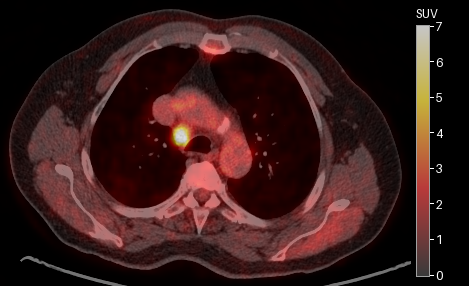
18F-FDG PET/CT, axial slice; PET fused with CT.
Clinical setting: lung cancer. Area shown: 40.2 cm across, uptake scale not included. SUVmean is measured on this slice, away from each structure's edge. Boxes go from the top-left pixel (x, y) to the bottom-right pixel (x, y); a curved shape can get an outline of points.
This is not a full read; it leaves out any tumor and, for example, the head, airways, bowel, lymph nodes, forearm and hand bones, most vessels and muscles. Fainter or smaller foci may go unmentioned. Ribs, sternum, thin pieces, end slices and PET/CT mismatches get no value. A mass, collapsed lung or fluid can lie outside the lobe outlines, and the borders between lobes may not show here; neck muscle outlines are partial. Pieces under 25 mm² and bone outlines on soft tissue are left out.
The slice passes through the chest.
| Structure | Location | Uptake |
|---|---|---|
| left lower lobe | (231, 189) to (299, 217) | - |
| left upper lobe | (212, 53) to (319, 200) | SUVmean about 0.6 |
| right upper lobe | (91, 47) to (196, 206) | SUVmean about 0.6 |
| aorta | (174, 87) to (221, 128) and (220, 133) to (251, 177) | SUVmean about 2.1 |
| left deep back muscles | (206, 215) to (238, 237) | SUVmean about 0.8 |
| right deep back muscles | (162, 213) to (193, 234) | SUVmean about 1.1 |
| left scapula | outline (340, 199) (346, 199) (349, 202) (347, 206) (341, 210) (331, 211) (318, 230) (293, 242) (282, 259) (273, 258) (294, 239) (318, 227) (329, 206) | - |
| right scapula | outline (57, 164) (71, 170) (72, 190) (76, 198) (100, 224) (120, 239) (119, 245) (91, 234) (94, 230) (93, 221) (72, 196) (70, 181) (56, 170) | SUVmean about 1.1 |
| sternum | (200, 33) to (229, 53) | - |
| vertebrae (parts of two levels) | (185, 163) to (221, 189) and (183, 193) to (196, 206) and (206, 195) to (219, 206) and (165, 204) to (184, 217) and (192, 209) to (208, 232) and (222, 209) to (236, 220) | - |
| right ribs | outline (154, 41) (159, 48) (145, 52) (134, 59) (117, 81) (92, 125) (91, 119) (95, 107) (102, 102) (118, 75) (140, 50) (151, 46) and (82, 150) to (93, 183) and outline (182, 182) (185, 185) (184, 194) (167, 206) (161, 217) (126, 215) (117, 211) (117, 207) (134, 210) (156, 206) (170, 198) | - |
| left ribs | outline (277, 56) (280, 59) (287, 59) (298, 72) (315, 104) (321, 131) (319, 131) (316, 118) (299, 79) (284, 63) (275, 60) (274, 58) and (303, 173) to (324, 212) and outline (222, 185) (227, 196) (235, 204) (264, 221) (264, 225) (239, 222) (237, 214) (219, 196) (218, 190) | - |
A focus of increased uptake lies in the chest, right of the midline, next to the right upper lobe, at (172, 126) to (188, 145); peak over SUV 7, where the scale ends.